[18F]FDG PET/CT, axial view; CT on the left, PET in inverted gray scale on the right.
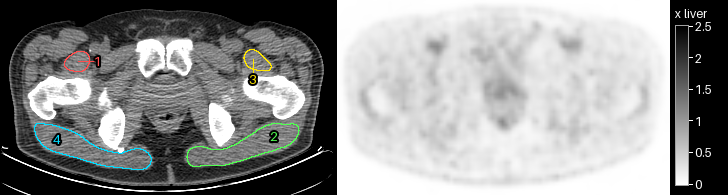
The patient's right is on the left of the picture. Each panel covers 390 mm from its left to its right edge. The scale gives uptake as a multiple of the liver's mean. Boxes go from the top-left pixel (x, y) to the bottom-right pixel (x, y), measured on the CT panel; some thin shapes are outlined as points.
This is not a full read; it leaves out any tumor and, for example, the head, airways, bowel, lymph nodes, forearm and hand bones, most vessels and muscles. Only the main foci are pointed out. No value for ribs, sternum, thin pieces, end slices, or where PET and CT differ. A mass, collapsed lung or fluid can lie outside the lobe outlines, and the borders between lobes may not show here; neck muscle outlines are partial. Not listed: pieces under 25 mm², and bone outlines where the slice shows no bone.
Pelvic level.
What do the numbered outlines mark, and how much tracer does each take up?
1: right iliopsoas, mean uptake 0.3 times the liver's
2: left gluteus maximus, mean uptake 0.2 times the liver's
3: left iliopsoas, mean uptake 0.3 times the liver's
4: right gluteus maximus, mean uptake 0.3 times the liver's
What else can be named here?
Left femoral artery: (233, 40) to (240, 49)
Right femoral artery: (90, 43) to (98, 51)
Right femoral vein: (102, 45) to (107, 49)
Left ischium: (209, 103) to (234, 146); mean uptake 0.5 times the liver's
Left pubic bone: (167, 39) to (191, 75); mean uptake 0.6 times the liver's
Right pubic bone: (136, 39) to (163, 76); mean uptake 0.6 times the liver's
Right ischium: (99, 108) to (123, 151); mean uptake 0.5 times the liver's
Left femur: (243, 75) to (304, 119); mean uptake 0.3 times the liver's
Right femur: (28, 76) to (91, 119); mean uptake 0.4 times the liver's